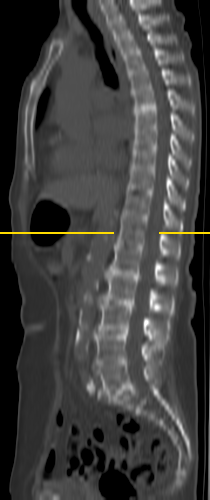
The yellow line on this side view shows where the following axial slice lies.
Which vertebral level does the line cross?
The line runs through the body of T12.
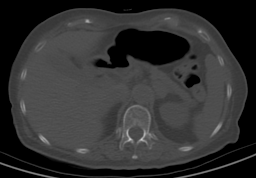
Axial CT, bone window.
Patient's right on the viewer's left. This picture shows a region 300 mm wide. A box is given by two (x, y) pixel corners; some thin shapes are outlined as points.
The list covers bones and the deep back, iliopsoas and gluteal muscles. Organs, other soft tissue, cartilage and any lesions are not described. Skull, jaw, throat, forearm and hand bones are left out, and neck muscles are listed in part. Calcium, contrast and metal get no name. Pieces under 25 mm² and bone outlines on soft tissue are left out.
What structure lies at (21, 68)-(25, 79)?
Right 8th rib.
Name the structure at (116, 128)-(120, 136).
Right 12th rib.
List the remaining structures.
Right 9th rib: (20, 99)-(25, 111)
T12 vertebra: (120, 105)-(153, 149)
Left 7th rib: (199, 30)-(209, 40)
Right 11th rib: (76, 149)-(88, 153)
Left deep back muscles: (139, 144)-(176, 160)
Right 10th rib: (39, 134)-(49, 144)
Left 11th rib: (179, 146)-(192, 150)
Left 10th rib: (211, 122)-(221, 135)
Left 12th rib: (150, 133)-(158, 140)
Right 7th rib: (35, 41)-(44, 51)
Right deep back muscles: (93, 142)-(130, 158)
Left 9th rib: (227, 84)-(231, 97)
Left 8th rib: (218, 56)-(223, 65)